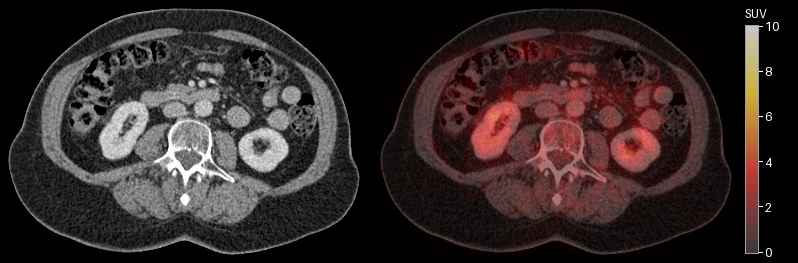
18F-FDG PET/CT, axial view; CT on the left, PET fused with CT on the right.
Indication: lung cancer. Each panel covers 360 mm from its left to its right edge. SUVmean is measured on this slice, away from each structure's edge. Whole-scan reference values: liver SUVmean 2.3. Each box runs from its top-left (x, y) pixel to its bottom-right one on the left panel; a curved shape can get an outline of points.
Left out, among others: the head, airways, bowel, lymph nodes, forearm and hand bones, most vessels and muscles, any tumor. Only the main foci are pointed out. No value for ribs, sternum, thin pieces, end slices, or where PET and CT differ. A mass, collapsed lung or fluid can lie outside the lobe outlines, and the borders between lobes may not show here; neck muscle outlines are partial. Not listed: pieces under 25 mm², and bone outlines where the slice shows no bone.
Abdomen.
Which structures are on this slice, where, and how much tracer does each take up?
Anatomy and uptake:
Left kidney: (239, 128) to (287, 170); SUVmean 2.6, similar to the liver
Right kidney: (99, 102) to (147, 158); SUVmean 3.3, above the liver
Pancreas: (167, 83) to (189, 93)
Aorta: (194, 100) to (212, 116); SUVmean 2.1, similar to the liver
Inferior vena cava: (164, 102) to (186, 116); SUVmean 1.6, below the liver
Left deep back muscles: (191, 180) to (252, 219); SUVmean 1.1
Right deep back muscles: (116, 171) to (180, 216); SUVmean 1.0
Left psoas: (216, 131) to (235, 167); SUVmean 1.4
Right psoas: (136, 125) to (163, 156); SUVmean 1.1
Vertebrae (parts of two levels): (156, 119) to (233, 182) and (181, 196) to (187, 202); SUVmean 2.2
On PET there is increased uptake at (253, 150) to (259, 156), in or next to the left kidney (peak SUV 4.5 in this picture). On PET there is increased uptake at (117, 111) to (127, 122), in or next to the right kidney (peak SUV 4.8 in this picture).